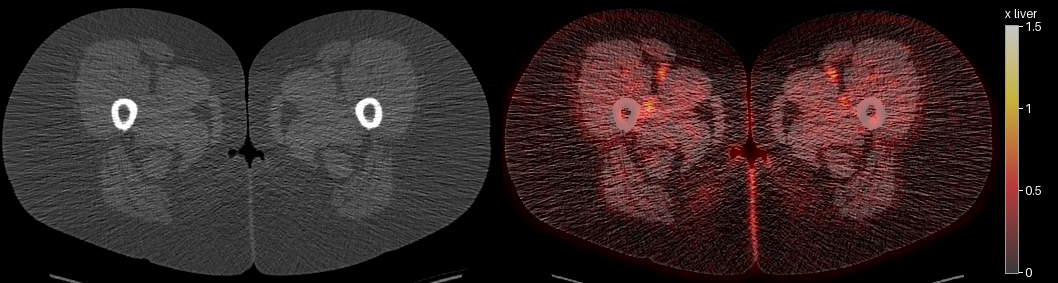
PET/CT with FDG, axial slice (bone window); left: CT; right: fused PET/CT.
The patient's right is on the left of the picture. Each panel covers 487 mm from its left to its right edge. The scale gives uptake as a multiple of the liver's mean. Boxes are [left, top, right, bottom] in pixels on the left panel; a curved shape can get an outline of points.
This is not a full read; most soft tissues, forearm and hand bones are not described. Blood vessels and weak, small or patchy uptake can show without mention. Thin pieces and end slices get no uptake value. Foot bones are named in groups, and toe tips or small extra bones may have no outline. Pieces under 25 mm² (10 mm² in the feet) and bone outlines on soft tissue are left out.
Thigh level.
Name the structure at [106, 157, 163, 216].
Right gluteus maximus, mean uptake 0.2 times the liver's.
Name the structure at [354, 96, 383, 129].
Left femur, mean uptake 0.3 times the liver's.
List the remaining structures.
Left gluteus maximus: [348, 159, 387, 212]; mean uptake 0.2 times the liver's
Right femur: [110, 97, 138, 131]; mean uptake 0.3 times the liver's